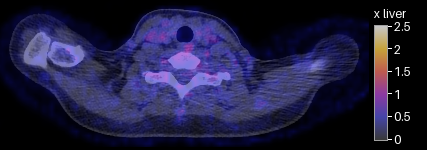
18F-FDG PET/CT, axial slice; fused image.
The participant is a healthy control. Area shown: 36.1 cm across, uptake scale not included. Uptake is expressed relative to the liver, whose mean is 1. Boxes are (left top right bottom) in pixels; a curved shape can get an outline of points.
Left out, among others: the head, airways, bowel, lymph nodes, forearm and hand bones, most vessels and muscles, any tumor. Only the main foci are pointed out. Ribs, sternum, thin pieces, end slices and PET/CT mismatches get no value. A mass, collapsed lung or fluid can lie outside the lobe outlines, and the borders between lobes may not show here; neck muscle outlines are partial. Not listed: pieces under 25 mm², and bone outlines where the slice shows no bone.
Level of the thoracic inlet.
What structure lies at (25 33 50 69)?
Right scapula, mean uptake 0.3 times the liver's.
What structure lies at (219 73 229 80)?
Left rib.
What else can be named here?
Left thyroid lobe: (186 23 204 40)
Left clavicle: (304 61 322 71)
Vertebrae (parts of two levels): (169 53 199 69) and outline 149,71 168,71 180,85 188,84 198,73 219,76 220,83 197,84 180,97 177,88 169,81 146,81; mean uptake 0.7 times the liver's
Right deep back muscles: (149 85 176 111); mean uptake 0.3 times the liver's
Right thyroid lobe: (167 22 185 37)
Left deep back muscles: (187 88 216 112); mean uptake 0.3 times the liver's
Right clavicle: (48 42 84 65); mean uptake 0.5 times the liver's